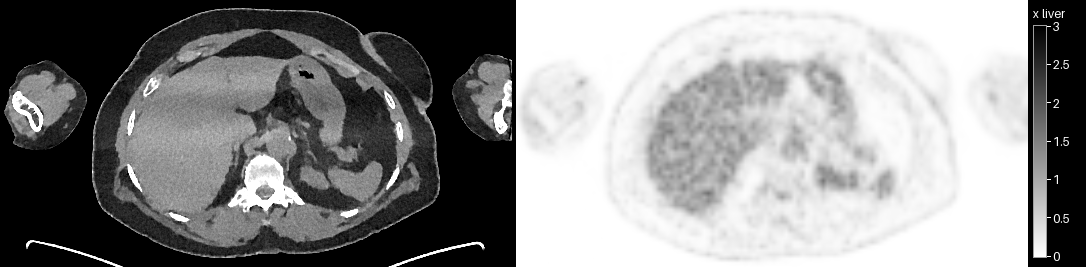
FDG PET/CT, axial slice; CT on the left, PET in inverted gray scale on the right.
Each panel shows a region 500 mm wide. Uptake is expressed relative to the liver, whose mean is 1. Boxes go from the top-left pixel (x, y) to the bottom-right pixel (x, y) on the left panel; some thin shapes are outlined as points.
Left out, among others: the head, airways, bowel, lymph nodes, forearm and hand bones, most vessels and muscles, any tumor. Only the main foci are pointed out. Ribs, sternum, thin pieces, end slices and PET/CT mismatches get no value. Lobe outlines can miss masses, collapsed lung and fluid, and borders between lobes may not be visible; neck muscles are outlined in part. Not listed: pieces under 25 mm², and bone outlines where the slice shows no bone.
Abdomen.
Left adrenal gland at (302, 135) to (311, 154). The right adrenal gland is at (230, 141) to (241, 164). Left kidney: (299, 164) to (331, 189). The liver is at (132, 56) to (291, 212), mean uptake on this slice 1.0 times the whole liver's mean. The pancreas is at (342, 147) to (357, 161). Spleen (330, 162) to (381, 201): mean uptake 0.8 times the liver's. Stomach, (288, 55) to (344, 141), mean uptake 0.9 times the liver's. The aorta is at (264, 130) to (292, 155), mean uptake 0.9 times the liver's. Inferior vena cava: (230, 125) to (254, 141). Portal and splenic vein: (335, 148) to (344, 160). The left deep back muscles are at (272, 206) to (334, 238), mean uptake 0.2 times the liver's. Right deep back muscles (197, 210) to (260, 242): mean uptake 0.2 times the liver's. Left humerus, (494, 81) to (511, 134), mean uptake 0.2 times the liver's. Right humerus, (12, 90) to (42, 132), mean uptake 0.2 times the liver's. Vertebra (240, 156) to (291, 212): mean uptake 0.4 times the liver's. Right ribs: (143, 79) to (157, 96) and (127, 113) to (134, 135) and (127, 165) to (142, 192) and (229, 188) to (246, 205) and (171, 214) to (188, 221). Left ribs at (385, 93) to (394, 108) and (397, 123) to (402, 141) and (386, 169) to (399, 189) and (285, 187) to (302, 204) and (340, 210) to (356, 217).